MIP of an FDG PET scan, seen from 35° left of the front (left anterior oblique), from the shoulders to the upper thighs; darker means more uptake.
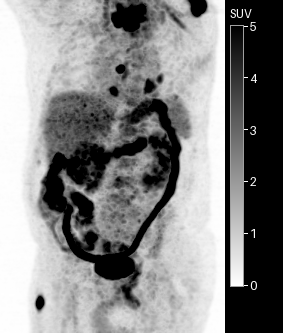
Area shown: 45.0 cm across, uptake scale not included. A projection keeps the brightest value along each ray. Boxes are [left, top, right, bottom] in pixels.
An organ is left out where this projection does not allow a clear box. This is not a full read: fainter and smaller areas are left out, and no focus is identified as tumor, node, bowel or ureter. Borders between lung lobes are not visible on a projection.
Liver [41, 91, 124, 187]: projected value about SUV 3.3. Spleen, [149, 92, 192, 140], projected value about SUV 2.5. Left kidney, [134, 127, 181, 197], peak over SUV 5, where the scale ends. Right kidney, [61, 137, 111, 200], peak over SUV 5, where the scale ends. Urinary bladder [81, 242, 137, 281]: peak over SUV 5, where the scale ends.
There is a focus of increased uptake at the level of the lower neck, 18 cm left of the midline (peak over SUV 5, where the scale ends), at [186, 0, 207, 17]. An area of increased uptake lies over the spine, covering [110, 0, 150, 38]; peak over SUV 5, where the scale ends. An area of increased uptake lies in the lower chest or upper abdomen, left of the midline, covering [148, 98, 182, 161]; peak over SUV 5, where the scale ends. Focal uptake in the chest, left of the midline, at [114, 64, 125, 74]: peak over SUV 5, where the scale ends. There is a focus of increased uptake in the chest, left of the midline (peak over SUV 5, where the scale ends), at [142, 77, 157, 94]. A focus of increased uptake lies in the left lung field, in or next to the left upper lobe, at [155, 74, 163, 83]; peak over SUV 5, where the scale ends.
Further increased uptake at [97, 136, 147, 165], [120, 283, 134, 303] and [35, 295, 45, 311] (highest among them: peak over SUV 5, where the scale ends) lies outside the named organs, though on this projection it may overlap them. There is also increased uptake at [42, 151, 80, 213], [115, 159, 180, 257] and [61, 202, 99, 260] on this projection (highest among them: peak over SUV 5, where the scale ends).